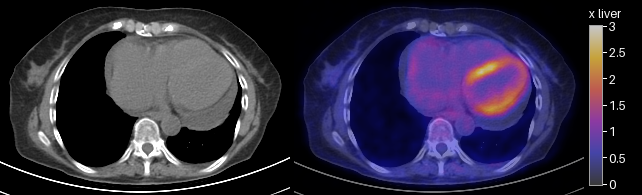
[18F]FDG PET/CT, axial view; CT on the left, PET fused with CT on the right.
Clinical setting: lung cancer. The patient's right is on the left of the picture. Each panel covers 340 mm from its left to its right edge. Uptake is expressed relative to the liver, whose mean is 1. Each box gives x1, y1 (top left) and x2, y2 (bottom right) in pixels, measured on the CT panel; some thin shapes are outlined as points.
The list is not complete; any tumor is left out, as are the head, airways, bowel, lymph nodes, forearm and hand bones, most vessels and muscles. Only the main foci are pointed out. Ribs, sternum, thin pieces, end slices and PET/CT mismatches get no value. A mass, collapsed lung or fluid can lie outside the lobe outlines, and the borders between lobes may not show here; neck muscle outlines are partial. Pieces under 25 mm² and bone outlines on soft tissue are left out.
Chest.
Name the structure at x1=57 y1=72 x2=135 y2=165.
Right lower lobe, mean uptake 0.3 times the liver's.
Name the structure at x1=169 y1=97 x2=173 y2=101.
Left atrium.
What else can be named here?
Left ventricle: x1=170 y1=65 x2=225 y2=108; mean uptake 1.1 times the liver's
Left ribs: x1=225 y1=53 x2=239 y2=68 and x1=239 y1=77 x2=246 y2=89 and x1=242 y1=96 x2=247 y2=109 and x1=234 y1=121 x2=239 y2=137 and x1=159 y1=141 x2=178 y2=164 and x1=202 y1=157 x2=225 y2=171
Right ribs: x1=54 y1=62 x2=66 y2=80 and x1=50 y1=90 x2=57 y2=104 and x1=50 y1=110 x2=54 y2=122 and x1=54 y1=130 x2=62 y2=147 and x1=121 y1=143 x2=134 y2=160 and x1=75 y1=163 x2=94 y2=172
Aorta: x1=160 y1=115 x2=180 y2=136; mean uptake 0.8 times the liver's
Right ventricle: x1=149 y1=39 x2=216 y2=75; mean uptake 0.8 times the liver's
Right middle lobe: x1=63 y1=32 x2=124 y2=73; mean uptake 0.2 times the liver's
Vertebrae (parts of two levels): x1=130 y1=119 x2=161 y2=161 and x1=144 y1=161 x2=149 y2=173; mean uptake 0.8 times the liver's
Sternum: x1=138 y1=29 x2=150 y2=35
Left deep back muscles: x1=150 y1=162 x2=185 y2=176; mean uptake 0.7 times the liver's
Right deep back muscles: x1=114 y1=161 x2=143 y2=174; mean uptake 0.6 times the liver's
Right atrium: x1=106 y1=41 x2=164 y2=108; mean uptake 0.9 times the liver's
Right scapula: x1=39 y1=132 x2=48 y2=144
Myocardium: outline 202,57 216,57 223,61 232,73 232,82 222,100 199,113 185,114 181,109 197,109 211,103 221,93 226,82 226,74 219,65 206,64 178,75 169,88 167,87 168,74 174,68; peak uptake 2.8 times the liver's mean
Left lower lobe: outline 238,88 240,110 229,147 218,158 209,162 190,163 177,158 169,149 167,139 176,136 183,128 209,130 221,125 236,99; mean uptake 0.4 times the liver's